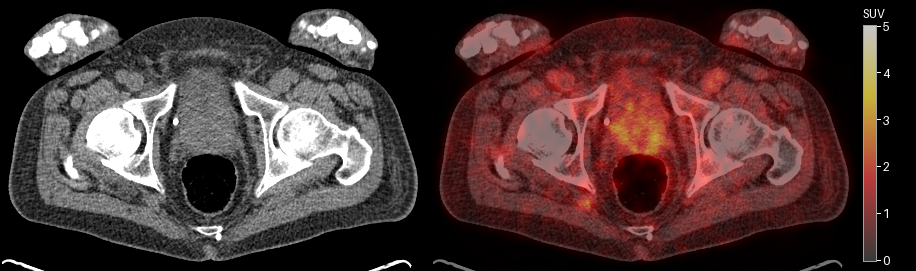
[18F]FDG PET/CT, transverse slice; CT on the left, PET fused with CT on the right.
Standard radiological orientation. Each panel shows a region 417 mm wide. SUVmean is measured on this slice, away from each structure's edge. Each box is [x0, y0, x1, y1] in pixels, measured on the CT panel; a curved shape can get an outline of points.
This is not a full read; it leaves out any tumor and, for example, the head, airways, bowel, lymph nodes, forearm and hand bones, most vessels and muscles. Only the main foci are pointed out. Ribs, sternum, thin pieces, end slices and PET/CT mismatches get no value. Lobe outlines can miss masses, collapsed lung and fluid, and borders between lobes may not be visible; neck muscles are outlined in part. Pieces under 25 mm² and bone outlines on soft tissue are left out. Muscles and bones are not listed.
Pelvic level.
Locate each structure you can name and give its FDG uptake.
Bladder [178, 66, 232, 123]: SUV up to 2.9 here. Left femoral artery at [289, 73, 297, 81]. Right external iliac or femoral artery: [116, 70, 126, 83]. Left femoral vein, [269, 73, 289, 92], mean SUV 1.9. Right external iliac or femoral vein, [126, 73, 143, 90], mean SUV 1.3.